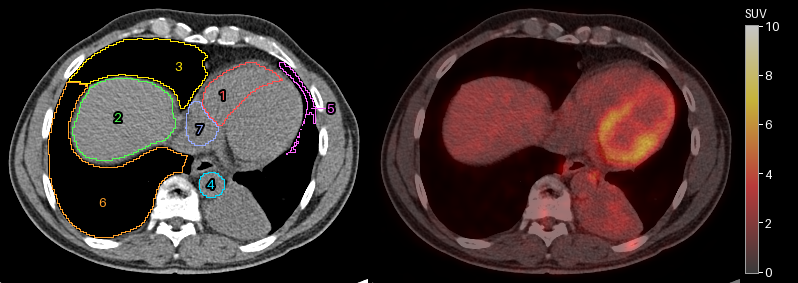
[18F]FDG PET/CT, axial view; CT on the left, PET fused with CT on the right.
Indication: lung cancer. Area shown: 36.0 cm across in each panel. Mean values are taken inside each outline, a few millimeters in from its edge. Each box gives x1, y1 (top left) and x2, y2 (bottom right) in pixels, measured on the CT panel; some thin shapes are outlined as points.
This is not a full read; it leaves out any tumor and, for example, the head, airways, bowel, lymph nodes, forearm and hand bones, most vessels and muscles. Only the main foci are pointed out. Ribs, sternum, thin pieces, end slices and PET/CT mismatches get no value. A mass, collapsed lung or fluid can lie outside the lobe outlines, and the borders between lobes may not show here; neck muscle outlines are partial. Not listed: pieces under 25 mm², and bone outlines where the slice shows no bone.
Lower chest and upper abdomen.
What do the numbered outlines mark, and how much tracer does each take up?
1: right ventricle, mean SUV 1.9, similar to the liver
2: liver, mean SUV 2.2
3: middle lobe of the right lung, mean SUV 0.3, well below the liver
4: aorta, mean SUV 1.8 away from the focus, below the liver
5: upper lobe of the left lung
6: lower lobe of the right lung, mean SUV 0.5, well below the liver
7: right atrium, mean SUV 1.6, below the liver
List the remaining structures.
Lower lobe of the left lung: outline 310,113 318,141 309,181 293,211 271,231 272,223 256,198 255,190 236,177 236,173 261,172 286,152 295,153 300,130; mean SUV 0.6, well below the liver
Heart muscle: outline 280,81 287,82 301,99 302,120 298,132 278,157 265,163 243,161 223,138 223,124 251,93; mean SUV 4.2, above the liver
Left ventricle: x1=231 y1=90 x2=295 y2=152; mean SUV 3.1, above the liver
IVC: x1=173 y1=132 x2=204 y2=154
Left paraspinal muscles: x1=180 y1=238 x2=227 y2=262; mean SUV 0.7
Right paraspinal muscles: x1=125 y1=236 x2=170 y2=260; mean SUV 0.8
Vertebra: x1=155 y1=192 x2=197 y2=220 and x1=157 y1=227 x2=194 y2=245; mean SUV 1.4
Right ribs: x1=65 y1=56 x2=82 y2=78 and x1=43 y1=110 x2=51 y2=138 and x1=43 y1=176 x2=55 y2=209 and x1=148 y1=212 x2=157 y2=228 and x1=86 y1=238 x2=119 y2=248
Left ribs: x1=265 y1=42 x2=295 y2=68 and x1=311 y1=87 x2=322 y2=111 and x1=319 y1=130 x2=325 y2=154 and x1=300 y1=181 x2=313 y2=209 and x1=239 y1=236 x2=273 y2=251
Focal uptake at the edge of the aorta, at x1=218 y1=173 x2=223 y2=179: SUV up to 4.4 here.